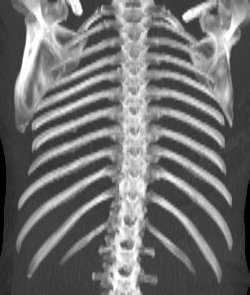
CT, coronal projection of the back half of the rib cage (maximum intensity).
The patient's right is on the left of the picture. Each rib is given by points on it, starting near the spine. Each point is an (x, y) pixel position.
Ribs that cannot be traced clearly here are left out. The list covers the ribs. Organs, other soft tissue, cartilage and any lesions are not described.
Right 1st rib: (103, 11) (84, 26)
Right 2nd rib: (104, 25)
Right 3rd rib: (104, 44) (83, 53)
Right 4th rib: (104, 60) (83, 71) (62, 80)
Right 5th rib: (104, 76) (83, 86) (62, 95)
Right 6th rib: (104, 94) (83, 101) (62, 111)
Right 7th rib: (104, 112) (83, 120) (62, 129)
Right 8th rib: (104, 132) (83, 140) (62, 149)
Right 9th rib: (104, 152) (83, 162) (61, 171)
Right 10th rib: (103, 172) (81, 185) (59, 199)
Right 11th rib: (101, 197) (78, 214) (54, 239)
Right 12th rib: (97, 231) (74, 249)
Left 1st rib: (162, 13)
Left 2nd rib: (162, 23)
Left 3rd rib: (162, 40) (183, 47)
Left 4th rib: (162, 56) (183, 64)
Left 5th rib: (162, 74) (183, 79) (204, 88)
Left 6th rib: (162, 92) (183, 97) (204, 107)
Left 7th rib: (162, 110) (183, 116) (204, 127)
Left 8th rib: (162, 131) (183, 139) (204, 151)
Left 9th rib: (162, 151) (183, 161) (203, 174)
Left 10th rib: (161, 173) (181, 185) (200, 200)
Left 11th rib: (159, 200) (178, 214) (196, 236)
Left 12th rib: (155, 232) (174, 249) (193, 270)